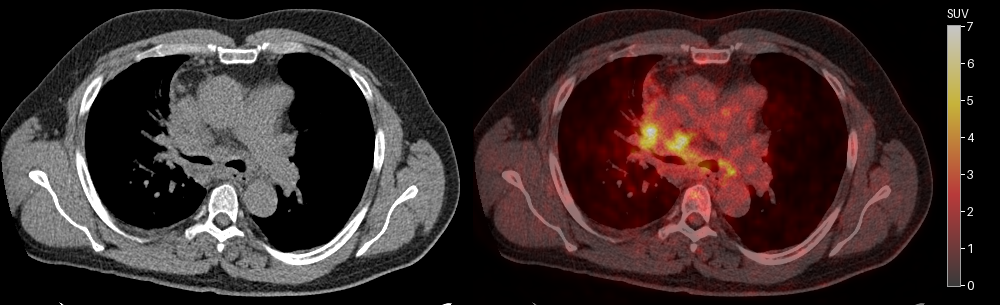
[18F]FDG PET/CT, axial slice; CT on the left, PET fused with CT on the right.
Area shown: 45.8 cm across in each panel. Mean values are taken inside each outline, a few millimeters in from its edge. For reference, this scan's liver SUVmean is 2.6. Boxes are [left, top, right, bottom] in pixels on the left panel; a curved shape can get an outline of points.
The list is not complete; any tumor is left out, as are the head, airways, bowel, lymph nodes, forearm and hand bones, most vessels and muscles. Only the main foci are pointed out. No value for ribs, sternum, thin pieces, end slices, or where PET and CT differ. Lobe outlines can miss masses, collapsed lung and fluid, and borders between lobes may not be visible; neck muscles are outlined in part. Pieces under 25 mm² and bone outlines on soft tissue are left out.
Chest.
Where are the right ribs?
At [80, 78, 100, 115] and outline 78,153 94,192 114,226 124,235 145,240 138,241 120,234 98,215 81,183 and [197, 208, 205, 216].
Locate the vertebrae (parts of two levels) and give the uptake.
At [186, 185, 243, 240] and [218, 244, 222, 249]; SUVmean about 2.1.
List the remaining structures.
Right deep back muscles: [177, 235, 214, 260]; SUVmean about 0.8
Left upper lobe: [280, 53, 373, 180]; SUVmean about 0.6, well below the liver
Left ribs: [349, 70, 371, 98] and [374, 132, 384, 172] and outline 365,208 350,237 319,260 289,263 263,246 289,255 314,252 333,241
Left lower lobe: [254, 175, 367, 251]; SUVmean about 0.6, well below the liver
Right lower lobe: [87, 152, 205, 229]; SUVmean about 0.8, well below the liver
Aorta: [206, 79, 242, 126] and [243, 179, 277, 217]; SUVmean about 1.7, below the liver
Sternum: [218, 47, 259, 63]
Left deep back muscles: [226, 239, 263, 269]; SUVmean about 0.5
Right scapula: outline 36,170 45,174 60,208 76,224 85,227 101,249 96,250 93,247 86,233 61,214 49,191 30,177 30,172
Pulmonary artery: [235, 87, 296, 184]; SUVmean about 1.7, below the liver
Right upper lobe: [86, 56, 187, 163] and [153, 164, 171, 172] and [173, 167, 182, 172]; SUVmean about 0.7, well below the liver
Left scapula: outline 411,186 417,189 415,195 394,207 384,231 363,252 358,254 364,244 381,231 392,205
There is a focus of increased uptake in the chest, right of the midline (peak over SUV 7, where the scale ends), at [166, 120, 188, 149]. A focus of increased uptake lies in the chest, near the midline, at [192, 131, 223, 160]; peak SUV 6.4 in this picture. Focal uptake in the chest, near the midline, at [229, 165, 235, 170]: peak SUV 3.9 in this picture.